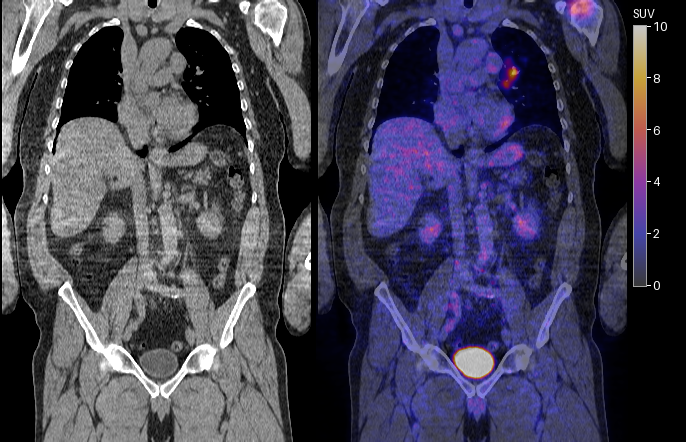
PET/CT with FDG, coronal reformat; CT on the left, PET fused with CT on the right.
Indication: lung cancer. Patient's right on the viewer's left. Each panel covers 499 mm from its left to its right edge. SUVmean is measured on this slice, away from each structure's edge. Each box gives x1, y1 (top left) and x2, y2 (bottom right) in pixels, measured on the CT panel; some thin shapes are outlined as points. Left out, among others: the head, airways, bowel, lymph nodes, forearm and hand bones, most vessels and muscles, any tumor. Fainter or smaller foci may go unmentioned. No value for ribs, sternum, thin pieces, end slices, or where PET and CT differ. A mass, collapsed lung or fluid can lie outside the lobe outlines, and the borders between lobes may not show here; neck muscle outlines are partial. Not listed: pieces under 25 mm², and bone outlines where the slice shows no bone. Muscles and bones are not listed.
The plane lies in the middle of the trunk.
Left adrenal gland at x1=181 y1=184 x2=190 y2=192. Urinary bladder x1=139 y1=348 x2=177 y2=377: peak above SUV 10, the top of the scale. The left kidney is at x1=196 y1=202 x2=223 y2=237, SUVmean 3.4, above the liver. The right kidney is at x1=102 y1=212 x2=125 y2=242, SUVmean 3.6, above the liver. Liver x1=49 y1=118 x2=134 y2=237 and x1=140 y1=161 x2=143 y2=169: SUVmean 2.3. Left lower lobe outline 235,107 240,109 243,124 245,125 245,132 243,133 245,138 234,126 227,123 205,124 198,130 194,128 202,120 207,120 220,110 234,109 and x1=169 y1=139 x2=189 y2=151: SUVmean 0.5, well below the liver. Right lower lobe: outline 93,112 96,114 107,114 115,121 110,121 105,117 97,117 96,115 82,115 81,117 69,119 61,124 57,130 59,120 63,116 92,114 and x1=138 y1=146 x2=145 y2=156 and x1=52 y1=146 x2=53 y2=151. Right middle lobe x1=61 y1=92 x2=119 y2=119: SUVmean 0.6, well below the liver. Left upper lobe x1=175 y1=28 x2=239 y2=119 and x1=183 y1=69 x2=189 y2=80: SUVmean 0.6, well below the liver. Right upper lobe, x1=65 y1=26 x2=121 y2=95, SUVmean 0.4, well below the liver. Pancreas, x1=192 y1=170 x2=210 y2=184, SUVmean 1.7, below the liver. Stomach, x1=158 y1=142 x2=206 y2=166, SUVmean 2.7, above the liver. Left thyroid lobe at x1=154 y1=0 x2=167 y2=21. Right thyroid lobe: x1=140 y1=4 x2=153 y2=20. The myocardium is at x1=164 y1=99 x2=196 y2=139, SUVmean 2.7, above the liver. Left atrium x1=153 y1=96 x2=178 y2=124: SUVmean 1.9, below the liver. The right atrium is at x1=116 y1=97 x2=152 y2=134, SUVmean 2.2, similar to the liver. Left ventricle x1=166 y1=103 x2=185 y2=130: SUVmean 1.7, below the liver. The aorta is at x1=157 y1=193 x2=176 y2=261 and x1=140 y1=39 x2=170 y2=78 and x1=135 y1=84 x2=156 y2=106 and x1=153 y1=180 x2=160 y2=190, SUVmean 1.9, below the liver. Left iliac artery, x1=160 y1=285 x2=182 y2=297, SUVmean 2.1, similar to the liver. The right iliac artery is at x1=127 y1=290 x2=143 y2=327, SUVmean 3.0, above the liver. Left iliac vein, x1=145 y1=273 x2=166 y2=295, SUVmean 1.2, below the liver. Left external iliac vein, x1=185 y1=326 x2=194 y2=344, SUVmean 1.5, below the liver. The right common iliac vein is at x1=136 y1=270 x2=146 y2=289, SUVmean 1.5, below the liver. Right external iliac vein: x1=122 y1=328 x2=131 y2=340. Inferior vena cava, x1=127 y1=155 x2=150 y2=267 and x1=127 y1=131 x2=149 y2=149, SUVmean 1.6, below the liver. Portal and splenic vein at x1=183 y1=172 x2=192 y2=179. Pulmonary artery, x1=147 y1=67 x2=171 y2=85, SUVmean 1.9, below the liver.
On PET there is increased uptake at x1=202 y1=219 x2=209 y2=229, in or next to the left kidney (peak SUV 5.4 in this picture). Increased uptake in or close to the right kidney lies at x1=110 y1=225 x2=121 y2=231; peak SUV 5.9 in this picture.
Focal uptake in the left lung field, in or next to the left upper lobe, at x1=185 y1=58 x2=201 y2=89: peak SUV 8.4 in this picture. Focal uptake at the edge of the left humerus, at x1=251 y1=0 x2=273 y2=14: peak SUV 5.8 in this picture. There is a focus of increased uptake in the chest, left of the midline (peak SUV 3.9 in this picture), at x1=174 y1=66 x2=179 y2=70.